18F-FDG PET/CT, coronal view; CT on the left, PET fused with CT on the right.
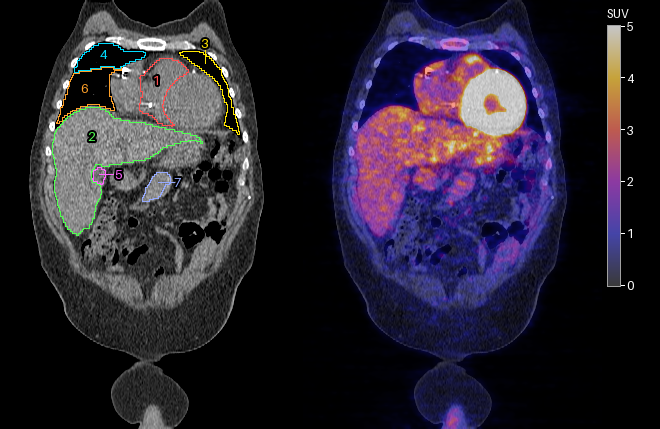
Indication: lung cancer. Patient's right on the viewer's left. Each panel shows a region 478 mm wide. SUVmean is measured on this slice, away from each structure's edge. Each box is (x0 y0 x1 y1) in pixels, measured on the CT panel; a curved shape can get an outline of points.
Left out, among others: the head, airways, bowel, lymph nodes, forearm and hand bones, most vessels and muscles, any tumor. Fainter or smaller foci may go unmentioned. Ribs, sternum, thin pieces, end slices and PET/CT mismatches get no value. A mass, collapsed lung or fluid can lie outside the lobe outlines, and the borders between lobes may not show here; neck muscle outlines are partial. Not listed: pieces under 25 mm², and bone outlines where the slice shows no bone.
The plane lies in the front part of the trunk.
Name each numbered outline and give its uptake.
1: right ventricle, mean SUV 3.2, above the liver
2: liver, mean SUV 2.6
3: upper lobe of the left lung, mean SUV 0.6, well below the liver
4: upper lobe of the right lung, mean SUV 0.5, well below the liver
5: gallbladder, mean SUV 1.8, below the liver
6: middle lobe of the right lung, mean SUV 0.5, well below the liver
7: pancreas, mean SUV 2.1, below the liver
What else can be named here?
Stomach with its contents: (159 141 200 168); mean SUV 3.3, above the liver
Heart muscle: (163 73 221 128); above the display maximum of SUV 5
Right atrium: (110 66 141 113); mean SUV 2.4, similar to the liver
Left ventricle: (179 81 214 121); above the display maximum of SUV 5
Sternum: (137 37 165 50)
Right ribs: (106 37 118 42) and (85 43 94 50) and (71 58 76 66) and (63 81 67 89) and (57 101 61 108) and (49 122 54 130) and (46 146 50 154)
Left ribs: (185 41 194 48) and (208 52 216 59) and (222 67 227 78) and (229 88 233 96) and (236 109 240 117) and (243 131 247 141) and (243 157 247 168)